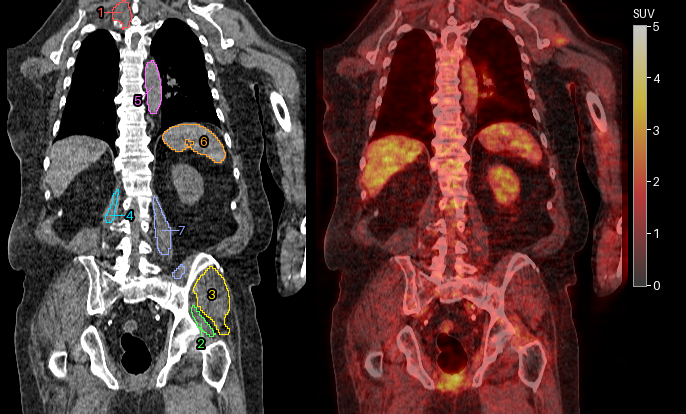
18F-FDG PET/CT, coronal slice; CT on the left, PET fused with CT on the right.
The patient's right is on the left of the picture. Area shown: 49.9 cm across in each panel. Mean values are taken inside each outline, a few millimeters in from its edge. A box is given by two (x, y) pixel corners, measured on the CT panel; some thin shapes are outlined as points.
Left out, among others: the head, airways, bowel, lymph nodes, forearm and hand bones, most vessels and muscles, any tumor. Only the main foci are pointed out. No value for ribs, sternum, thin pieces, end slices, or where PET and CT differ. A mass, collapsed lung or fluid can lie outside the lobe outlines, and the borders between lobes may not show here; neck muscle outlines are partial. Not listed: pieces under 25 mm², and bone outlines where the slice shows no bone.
The plane lies in the back part of the trunk.
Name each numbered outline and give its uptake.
1: right deep back muscles, SUVmean about 1.3
2: left gluteus minimus, SUVmean about 1.7
3: left gluteus medius, SUVmean about 1.1
4: right psoas
5: aorta, SUVmean about 2.1, below the liver
6: spleen, SUVmean about 2.2, below the liver
7: left psoas and iliacus, SUVmean about 1.0
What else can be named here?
Left kidney: (171, 163)-(203, 203); SUVmean about 2.5, similar to the liver
Liver: (46, 137)-(106, 196); SUVmean about 2.8
Left lower lobe: (151, 37)-(218, 134) and (164, 84)-(169, 89); SUVmean about 0.7, well below the liver
Right lower lobe: (55, 62)-(118, 153); SUVmean about 0.7, well below the liver
Left upper lobe: (155, 19)-(206, 80); SUVmean about 0.6, well below the liver
Right upper lobe: (72, 30)-(118, 78); SUVmean about 0.8, well below the liver
Left deep back muscles: (139, 0)-(159, 21); SUVmean about 1.4
Right gluteus maximus: (47, 384)-(64, 411)
Right gluteus medius: (37, 260)-(86, 349); SUVmean about 1.0
Left ilium, acetabulum and ischium: outline (197, 253) (210, 255) (217, 262) (218, 267) (209, 265) (203, 271) (200, 271) (187, 290) (187, 314) (195, 324) (198, 332) (187, 343) (187, 347) (179, 359) (170, 365) (164, 385) (157, 387) (157, 373) (165, 366) (168, 359) (169, 335) (174, 321) (174, 315) (170, 308) (166, 308) (165, 303) (171, 293) (171, 283) (178, 287) (185, 284) (186, 275); SUVmean about 1.3
Left ilium: (220, 268)-(222, 271)
Right ilium, acetabulum and ischium: outline (89, 326) (95, 328) (102, 348) (105, 366) (109, 374) (116, 380) (117, 389) (108, 387) (104, 380) (93, 374) (91, 370) (90, 356) (80, 344) (80, 337); SUVmean about 1.1
Right ilium: (74, 255)-(101, 314); SUVmean about 1.5
Sacrum: (100, 272)-(170, 310); SUVmean about 1.4
Left femur: (186, 333)-(229, 392); SUVmean about 0.8
Right femur: (49, 350)-(65, 377); SUVmean about 0.6
Left humerus: (271, 92)-(289, 132); SUVmean about 0.9
Left scapula: outline (189, 2) (191, 6) (196, 6) (197, 7) (206, 7) (207, 6) (209, 6) (210, 4) (220, 4) (221, 6) (220, 8) (218, 8) (217, 10) (213, 10) (212, 11) (210, 15) (210, 18) (212, 19) (212, 20) (214, 22) (215, 22) (216, 24) (217, 24) (218, 27) (220, 28) (220, 31) (221, 32) (221, 36) (223, 37) (224, 39) (227, 39) (228, 37) (231, 37) (232, 39) (232, 44) (231, 46) (228, 46) (227, 48) (222, 48) (221, 46) (221, 34) (218, 28) (216, 27) (216, 26) (214, 25) (213, 23) (211, 23) (210, 21) (207, 20) (206, 18) (204, 18) (203, 16) (200, 16) (199, 14) (196, 14) (196, 13) (194, 12) (193, 10) (191, 10) (189, 6); SUVmean about 1.1
Right scapula: outline (79, 11) (82, 11) (82, 16) (75, 29) (70, 31) (65, 37) (56, 65) (51, 59) (51, 52) (60, 50) (63, 37) (79, 18); SUVmean about 1.3
Vertebrae (parts of 17 levels): (132, 4)-(137, 12) and (131, 17)-(140, 25) and (115, 21)-(121, 27) and (126, 22)-(154, 35) and (124, 36)-(130, 51) and (135, 36)-(144, 53) and (122, 52)-(142, 66) and (121, 67)-(142, 81) and (119, 81)-(143, 96) and (118, 96)-(143, 111) and (118, 111)-(145, 123) and (118, 124)-(147, 141) and (117, 140)-(149, 158) and (117, 157)-(151, 175) and (122, 176)-(151, 194) and (136, 197)-(149, 216) and (122, 199)-(129, 209) and (110, 219)-(129, 231) and (141, 221)-(147, 231) and (127, 238)-(128, 243) and (116, 238)-(130, 263) and (140, 240)-(151, 252) and (103, 244)-(107, 246) and (113, 257)-(128, 273) and (139, 257)-(158, 273); SUVmean about 2.0
Right ribs: (82, 24)-(95, 33) and (111, 32)-(120, 40) and (72, 41)-(79, 51) and (119, 49)-(123, 57) and (68, 58)-(73, 68) and (63, 77)-(69, 89) and (60, 97)-(64, 108) and (53, 120)-(58, 136) and (44, 157)-(48, 169) and (45, 189)-(48, 198) and (58, 210)-(61, 214)
Left ribs: (186, 19)-(196, 29) and (154, 21)-(160, 27) and (199, 36)-(206, 46) and (145, 37)-(150, 44) and (204, 54)-(211, 63) and (207, 71)-(213, 80) and (211, 88)-(217, 98) and (216, 109)-(223, 121) and (224, 133)-(229, 145) and (233, 169)-(238, 177) and (230, 200)-(234, 209)